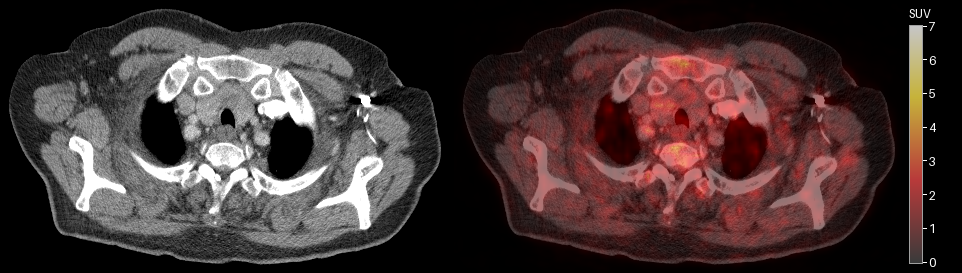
[18F]FDG PET/CT, axial slice; left: CT; right: fused PET/CT.
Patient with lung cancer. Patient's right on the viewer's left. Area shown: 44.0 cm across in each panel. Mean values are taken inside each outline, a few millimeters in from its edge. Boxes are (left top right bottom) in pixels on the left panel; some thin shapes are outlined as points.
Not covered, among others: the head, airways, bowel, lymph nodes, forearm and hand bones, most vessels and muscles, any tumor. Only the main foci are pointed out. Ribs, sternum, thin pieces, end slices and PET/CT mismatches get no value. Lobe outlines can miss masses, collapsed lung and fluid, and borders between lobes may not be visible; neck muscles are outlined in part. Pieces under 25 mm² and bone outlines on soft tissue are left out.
The slice passes through the thoracic inlet.
Left upper lobe (269 121 310 177): SUVmean 1.0. The right upper lobe is at (143 101 182 161), SUVmean 0.7. The left thyroid lobe is at (228 97 252 125), SUVmean 1.6. Right thyroid lobe (197 98 227 124): SUVmean 2.1. Left deep back muscles (225 188 258 220): SUVmean 0.9. Right deep back muscles, (179 184 210 214), SUVmean 1.0. Left clavicle, (251 77 270 100), SUVmean 1.9. Right clavicle, (193 76 212 94), SUVmean 1.6. Left scapula outline 366,156 379,158 382,167 366,183 369,225 361,228 351,204 317,206 346,190 356,165: SUVmean 1.2. Right scapula outline 73,136 91,144 94,171 120,185 124,192 99,188 90,196 87,210 76,206 84,186 84,175 80,154 69,146: SUVmean 1.2. Sternum: (198 57 268 80). The vertebrae (parts of two levels) are at (206 142 244 166) and (182 164 213 186) and (231 168 247 177) and outline 206,173 219,178 216,181 220,187 227,184 232,176 241,176 225,193 216,214 209,212 214,204 214,190 211,182 203,175 and (242 178 259 195), SUVmean 2.6. Right ribs: (157 56 194 101) and outline 135,156 155,168 173,168 194,161 195,163 178,180 169,181 149,172. The left ribs are at outline 279,64 298,82 313,118 319,122 313,137 314,132 308,124 297,123 286,106 276,77 and (249 167 325 194).